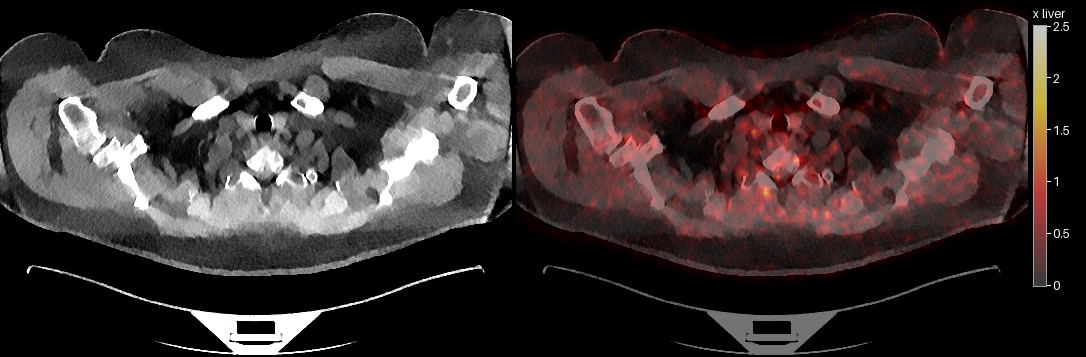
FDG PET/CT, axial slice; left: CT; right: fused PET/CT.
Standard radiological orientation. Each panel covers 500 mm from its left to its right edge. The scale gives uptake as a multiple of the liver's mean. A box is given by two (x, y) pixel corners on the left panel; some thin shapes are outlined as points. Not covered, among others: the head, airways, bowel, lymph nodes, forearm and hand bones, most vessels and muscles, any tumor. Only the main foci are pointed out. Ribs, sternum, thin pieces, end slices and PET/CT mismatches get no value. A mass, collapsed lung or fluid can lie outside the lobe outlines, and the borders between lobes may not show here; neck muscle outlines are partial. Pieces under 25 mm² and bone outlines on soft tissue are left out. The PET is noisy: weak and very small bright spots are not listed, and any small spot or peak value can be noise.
Level of the thoracic inlet.
The left thyroid lobe is at (272, 115)-(284, 130). Right thyroid lobe at (238, 116)-(255, 130). The left deep back muscles are at (272, 186)-(305, 222), mean uptake 0.4 times the liver's. Right deep back muscles (228, 190)-(260, 219): mean uptake 0.5 times the liver's. The left clavicle is at (288, 92)-(321, 115), mean uptake 0.4 times the liver's. Right clavicle (193, 95)-(232, 118): mean uptake 0.3 times the liver's. Left humerus (450, 73)-(478, 107): mean uptake 0.4 times the liver's. Right humerus (57, 95)-(106, 152): mean uptake 0.4 times the liver's. Left scapula, outline (419, 133) (435, 139) (438, 154) (432, 163) (419, 163) (407, 177) (394, 181) (389, 188) (392, 200) (381, 206) (379, 193) (384, 181) (381, 168) (404, 158) (411, 139), mean uptake 0.2 times the liver's. The right scapula is at (92, 136)-(149, 210), mean uptake 0.4 times the liver's. Vertebrae (parts of two levels), (247, 148)-(283, 172) and (276, 165)-(306, 187) and (226, 173)-(254, 192), mean uptake 0.6 times the liver's. Left rib at (306, 169)-(316, 182).